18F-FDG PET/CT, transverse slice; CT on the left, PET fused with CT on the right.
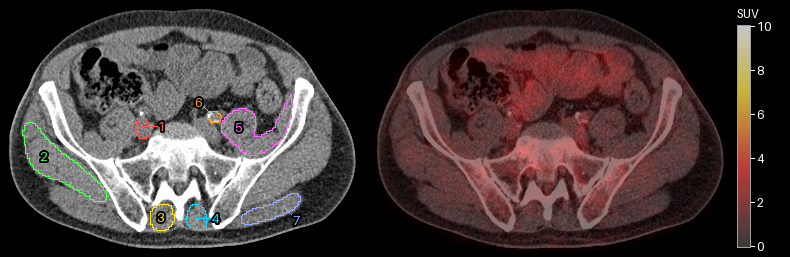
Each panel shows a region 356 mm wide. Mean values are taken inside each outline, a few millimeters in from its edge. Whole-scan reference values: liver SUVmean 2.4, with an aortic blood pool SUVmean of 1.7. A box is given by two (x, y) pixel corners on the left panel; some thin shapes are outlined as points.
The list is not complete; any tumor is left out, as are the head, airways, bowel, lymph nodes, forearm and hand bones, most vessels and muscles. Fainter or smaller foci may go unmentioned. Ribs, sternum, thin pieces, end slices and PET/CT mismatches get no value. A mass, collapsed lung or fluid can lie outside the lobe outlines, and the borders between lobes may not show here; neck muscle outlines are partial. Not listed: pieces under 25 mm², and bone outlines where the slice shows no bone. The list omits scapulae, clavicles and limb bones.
Pelvic level.
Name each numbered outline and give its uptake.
1: right iliac vein
2: right gluteus medius, SUVmean 1.1
3: right deep back muscles, SUVmean 0.8
4: left deep back muscles, SUVmean 0.7
5: left iliopsoas, SUVmean 0.9
6: left iliac artery
7: left gluteus maximus, SUVmean 0.7
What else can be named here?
Right iliac artery: (138, 107)-(149, 116)
Left iliac vein: (193, 117)-(220, 144); SUVmean 1.6, below the liver
Right gluteus maximus: outline (50, 185) (57, 185) (90, 204) (105, 208) (114, 214) (120, 226) (112, 229) (62, 209) (50, 198) (47, 192); SUVmean 0.7
Left gluteus medius: outline (315, 108) (325, 113) (329, 123) (328, 153) (322, 166) (277, 195) (262, 201) (249, 201) (249, 194) (273, 163) (304, 138); SUVmean 0.9
Right gluteus minimus: outline (39, 105) (43, 105) (48, 113) (52, 130) (66, 150) (59, 147) (42, 127)
Right iliopsoas: (64, 100)-(135, 156); SUVmean 0.9
Left hip bone: outline (298, 77) (308, 80) (312, 87) (302, 129) (254, 180) (241, 200) (237, 215) (218, 229) (212, 224) (210, 208) (219, 191) (238, 173) (244, 157) (258, 159) (266, 156) (284, 138) (292, 118); SUVmean 1.5
Right hip bone: outline (45, 82) (54, 83) (72, 136) (98, 159) (111, 157) (118, 175) (140, 199) (146, 214) (143, 229) (136, 230) (122, 219) (98, 174) (86, 159) (65, 146) (56, 135) (52, 117) (39, 93); SUVmean 1.4
Sacrum: (115, 134)-(240, 219); SUVmean 1.7